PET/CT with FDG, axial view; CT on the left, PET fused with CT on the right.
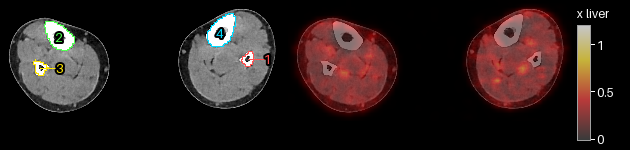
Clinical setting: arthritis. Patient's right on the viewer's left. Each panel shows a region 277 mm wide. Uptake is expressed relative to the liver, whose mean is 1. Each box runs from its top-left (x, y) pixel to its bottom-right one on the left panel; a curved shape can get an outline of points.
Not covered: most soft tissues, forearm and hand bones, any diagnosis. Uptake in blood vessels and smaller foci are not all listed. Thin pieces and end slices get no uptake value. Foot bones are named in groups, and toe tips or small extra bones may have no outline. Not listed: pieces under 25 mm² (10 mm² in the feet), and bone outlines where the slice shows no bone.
The slice passes through the lower legs.
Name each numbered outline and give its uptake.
1: left fibula
2: right tibia, mean uptake 0.1 times the liver's
3: right fibula
4: left tibia, mean uptake 0.1 times the liver's